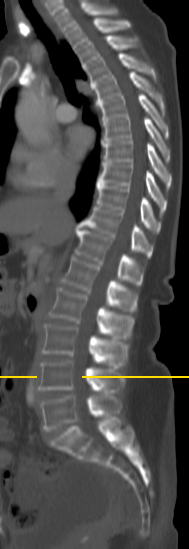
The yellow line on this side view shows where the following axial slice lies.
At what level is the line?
Level: L4.
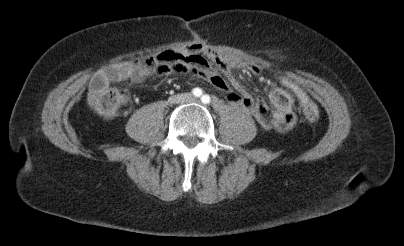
Transverse CT slice, soft-tissue window.
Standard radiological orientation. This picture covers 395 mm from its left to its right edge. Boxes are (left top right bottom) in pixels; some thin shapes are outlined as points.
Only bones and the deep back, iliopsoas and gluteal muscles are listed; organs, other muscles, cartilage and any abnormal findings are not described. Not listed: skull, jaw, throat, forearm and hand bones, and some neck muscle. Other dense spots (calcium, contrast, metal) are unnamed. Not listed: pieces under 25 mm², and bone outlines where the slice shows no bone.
Structures:
L4: outline 187,104 206,108 211,116 215,141 231,149 218,149 214,155 209,152 205,160 202,153 196,153 192,157 189,187 184,189 184,154 173,152 172,147 164,149 159,144 169,136 173,111
Left paraspinal muscles: (195 154 251 201)
Right paraspinal muscles: (129 153 182 198)
Left psoas muscle: (218 104 254 143)
Right psoas muscle: (127 102 165 141)